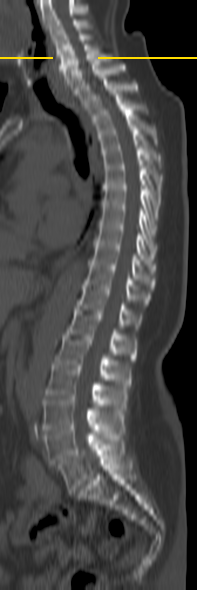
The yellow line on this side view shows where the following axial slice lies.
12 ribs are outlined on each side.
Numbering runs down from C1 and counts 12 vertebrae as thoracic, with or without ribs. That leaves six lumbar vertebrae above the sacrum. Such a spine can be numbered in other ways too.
Level: C5.
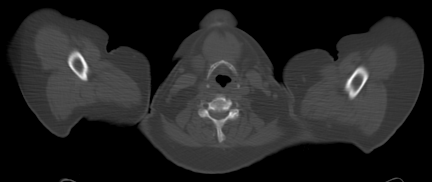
Transverse CT slice, bone window.
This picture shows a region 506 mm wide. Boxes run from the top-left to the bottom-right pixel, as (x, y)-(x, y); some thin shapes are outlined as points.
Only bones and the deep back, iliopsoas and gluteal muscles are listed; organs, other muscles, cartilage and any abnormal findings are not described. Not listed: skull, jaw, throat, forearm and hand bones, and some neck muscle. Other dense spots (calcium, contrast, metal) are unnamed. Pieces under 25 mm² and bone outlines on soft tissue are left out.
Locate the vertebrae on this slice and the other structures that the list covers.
[{"structure": "C5", "location": "(198, 97)-(231, 116) and (216, 124)-(222, 129)"}, {"structure": "part of C6", "location": "(209, 109)-(238, 125) and (217, 128)-(224, 141)"}, {"structure": "left humerus", "location": "(346, 67)-(368, 99)"}, {"structure": "right humerus", "location": "(67, 50)-(88, 80)"}, {"structure": "left paraspinal muscles (part)", "location": "(226, 123)-(245, 142)"}, {"structure": "right paraspinal muscles (part)", "location": "(194, 127)-(210, 140)"}]